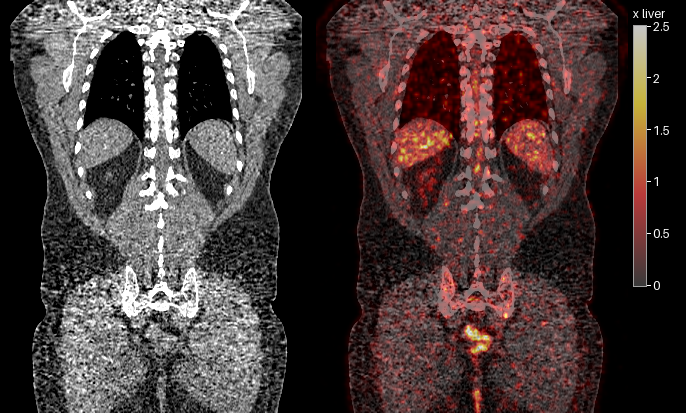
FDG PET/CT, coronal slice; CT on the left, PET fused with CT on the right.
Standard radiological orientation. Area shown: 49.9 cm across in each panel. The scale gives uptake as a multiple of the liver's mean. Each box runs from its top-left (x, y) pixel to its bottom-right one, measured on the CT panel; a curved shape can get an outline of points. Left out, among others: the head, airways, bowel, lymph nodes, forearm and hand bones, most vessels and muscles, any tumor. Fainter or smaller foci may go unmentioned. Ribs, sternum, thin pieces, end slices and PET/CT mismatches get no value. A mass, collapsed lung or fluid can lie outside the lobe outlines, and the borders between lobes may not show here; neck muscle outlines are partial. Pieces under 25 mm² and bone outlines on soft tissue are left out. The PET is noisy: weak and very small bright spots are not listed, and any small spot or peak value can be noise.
The plane lies in the back part of the trunk.
Right kidney at (105, 173) to (112, 181). Liver (81, 119) to (132, 169): here 1.0 times the whole liver's mean. The left lower lobe is at (178, 37) to (231, 138), mean uptake 0.4 times the liver's. Right lower lobe, (83, 47) to (143, 141), mean uptake 0.3 times the liver's. Left upper lobe at (192, 34) to (212, 44). The right upper lobe is at (99, 32) to (137, 58), mean uptake 0.4 times the liver's. Spleen, (188, 122) to (235, 175), mean uptake 0.8 times the liver's. Left deep back muscles, (164, 195) to (201, 288) and (163, 0) to (182, 28), mean uptake 0.2 times the liver's. Right deep back muscles (121, 209) to (157, 288) and (135, 0) to (156, 30): mean uptake 0.2 times the liver's. Left gluteus maximus (176, 275) to (258, 412): mean uptake 0.2 times the liver's. Right gluteus maximus, (61, 277) to (142, 412), mean uptake 0.2 times the liver's. Left gluteus medius at (199, 269) to (207, 280). Right gluteus medius, (102, 265) to (123, 296), mean uptake 0.2 times the liver's. Left ilium (182, 267) to (198, 317): mean uptake 0.6 times the liver's. Right ilium (122, 265) to (138, 317): mean uptake 0.6 times the liver's. The sacrum is at (133, 281) to (185, 315), mean uptake 0.5 times the liver's. Left scapula outline (245, 0) (248, 3) (234, 22) (235, 27) (244, 38) (248, 66) (253, 73) (251, 93) (248, 91) (247, 60) (242, 38) (228, 18) (213, 17) (208, 12) (208, 10) (211, 10) (221, 15) (232, 15): mean uptake 0.5 times the liver's. Right scapula outline (69, 0) (72, 1) (81, 15) (88, 18) (99, 16) (107, 10) (109, 12) (103, 18) (88, 21) (84, 30) (76, 38) (73, 66) (66, 90) (63, 85) (63, 72) (72, 61) (74, 40) (82, 27) (81, 19) (68, 6): mean uptake 0.4 times the liver's. Vertebrae (parts of 17 levels), (157, 4) to (161, 12) and (157, 18) to (163, 27) and (141, 25) to (149, 34) and (171, 25) to (180, 34) and (150, 31) to (170, 40) and (146, 40) to (157, 47) and (164, 40) to (174, 49) and (150, 51) to (153, 61) and (165, 51) to (168, 61) and (148, 69) to (154, 82) and (164, 69) to (167, 77) and (163, 83) to (170, 97) and (148, 85) to (156, 99) and (148, 100) to (171, 113) and (149, 114) to (170, 129) and (150, 130) to (157, 143) and (164, 130) to (172, 144) and (149, 148) to (154, 157) and (168, 148) to (173, 157) and (149, 167) to (153, 176) and (167, 167) to (173, 179) and outline (152, 182) (154, 186) (153, 194) (162, 193) (168, 207) (165, 208) (158, 204) (156, 208) (150, 210) (154, 200) (153, 196) (151, 194) (141, 195) (140, 193) (141, 190) (148, 189) and (167, 185) to (184, 197) and (145, 205) to (149, 210) and (157, 214) to (163, 227) and (157, 236) to (162, 251) and (158, 255) to (162, 266) and (157, 268) to (164, 277), mean uptake 0.5 times the liver's. The right ribs are at (129, 25) to (139, 34) and (99, 32) to (111, 41) and (138, 38) to (143, 44) and (90, 50) to (96, 58) and (143, 53) to (148, 61) and (85, 66) to (91, 75) and (144, 66) to (148, 75) and (144, 79) to (148, 90) and (82, 83) to (88, 93) and (145, 95) to (148, 106) and (80, 101) to (84, 109) and (145, 111) to (148, 119) and (77, 119) to (81, 129) and (146, 130) to (148, 137) and (75, 142) to (79, 153) and (144, 148) to (148, 156) and (77, 168) to (81, 176) and (141, 173) to (146, 179) and (85, 192) to (90, 198). Left ribs at (182, 25) to (193, 34) and (208, 28) to (218, 36) and (177, 40) to (183, 46) and (220, 44) to (226, 53) and (171, 53) to (178, 61) and (224, 60) to (229, 66) and (169, 64) to (176, 75) and (227, 73) to (234, 82) and (169, 78) to (174, 90) and (230, 89) to (235, 99) and (171, 94) to (174, 104) and (233, 110) to (237, 119) and (172, 110) to (175, 119) and (174, 129) to (177, 137) and (236, 132) to (241, 143) and (175, 149) to (179, 157) and (237, 161) to (241, 170) and (175, 174) to (184, 181) and (227, 187) to (231, 194).
There is also increased uptake at (150, 327) to (163, 339), (160, 346) to (169, 350) and (167, 335) to (171, 339) (brightest of these: peak over 2.5 x liver, where the scale ends), outside the named organs.